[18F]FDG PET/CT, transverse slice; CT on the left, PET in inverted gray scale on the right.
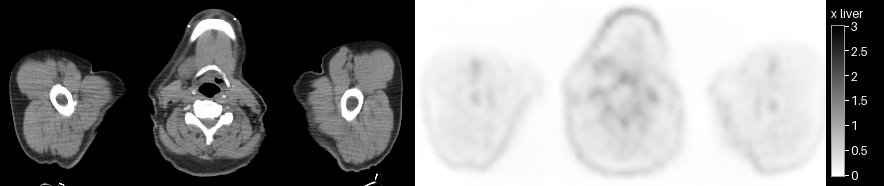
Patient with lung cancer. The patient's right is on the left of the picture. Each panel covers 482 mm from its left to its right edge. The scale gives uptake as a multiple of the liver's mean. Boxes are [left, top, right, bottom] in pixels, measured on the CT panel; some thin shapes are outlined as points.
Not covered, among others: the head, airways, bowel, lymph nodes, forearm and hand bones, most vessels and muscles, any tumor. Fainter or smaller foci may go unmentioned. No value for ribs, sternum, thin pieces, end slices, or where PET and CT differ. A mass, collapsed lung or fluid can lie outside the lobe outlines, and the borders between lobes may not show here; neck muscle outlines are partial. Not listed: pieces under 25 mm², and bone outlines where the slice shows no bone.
Level of the middle cervical spine.
Outlined structures:
Left deep back muscles (part): [216, 137, 227, 148]
Right deep back muscles (part): [187, 138, 197, 147]
Left humerus: [341, 88, 362, 119]; mean uptake 0.4 times the liver's
Right humerus: [50, 85, 73, 115]; mean uptake 0.4 times the liver's
Cervical vertebrae (parts of two levels): [195, 101, 219, 115] and [194, 105, 220, 117] and outline 186,113 193,115 207,129 215,126 226,113 231,114 231,120 220,125 212,134 211,142 207,144 203,130 193,123 186,122